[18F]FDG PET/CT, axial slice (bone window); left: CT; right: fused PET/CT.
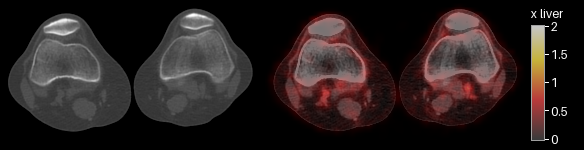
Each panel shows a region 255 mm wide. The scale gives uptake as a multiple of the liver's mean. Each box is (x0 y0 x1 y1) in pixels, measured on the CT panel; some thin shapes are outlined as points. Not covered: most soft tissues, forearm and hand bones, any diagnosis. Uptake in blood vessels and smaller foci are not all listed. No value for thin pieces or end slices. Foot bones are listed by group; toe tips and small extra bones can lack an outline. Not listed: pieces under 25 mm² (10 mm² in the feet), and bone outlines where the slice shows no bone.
At or near the knees.
| Structure | Location | Uptake |
|---|---|---|
| left femur | (159 28 233 85) | mean uptake 0.1 times the liver's |
| right femur | (29 38 100 87) | mean uptake 0.1 times the liver's |
| left patella | (181 12 213 30) | mean uptake 0.1 times the liver's |
| right patella | (44 18 78 36) | mean uptake 0.1 times the liver's |